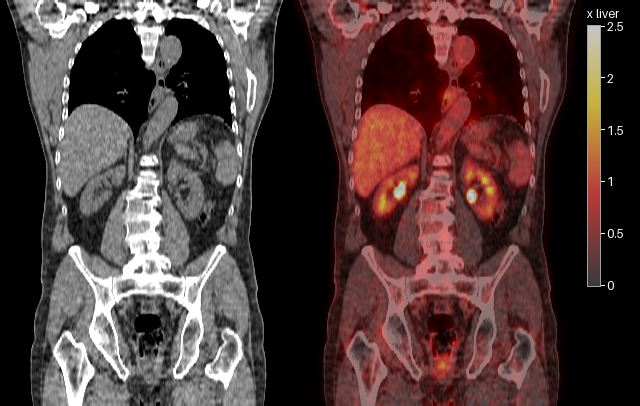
FDG PET/CT, coronal slice; CT on the left, PET fused with CT on the right.
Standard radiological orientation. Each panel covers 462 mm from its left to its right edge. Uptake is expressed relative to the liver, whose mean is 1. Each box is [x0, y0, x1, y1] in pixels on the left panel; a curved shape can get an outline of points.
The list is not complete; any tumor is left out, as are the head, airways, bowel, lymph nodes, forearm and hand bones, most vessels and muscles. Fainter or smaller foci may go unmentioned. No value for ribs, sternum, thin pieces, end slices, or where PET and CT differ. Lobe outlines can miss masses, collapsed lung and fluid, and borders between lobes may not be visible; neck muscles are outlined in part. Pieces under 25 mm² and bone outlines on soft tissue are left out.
The plane lies in the back part of the trunk.
Outlined structures:
- Right adrenal gland: [123, 150, 126, 158]
- Left kidney: [167, 159, 204, 221]; mean uptake 1.1 times the liver's
- Right kidney: [80, 166, 125, 214]; mean uptake 1.1 times the liver's
- Liver: [60, 103, 129, 196]; mean uptake on this slice 1.0 times the whole liver's mean
- Left lower lobe: [166, 62, 231, 124]; mean uptake 0.3 times the liver's
- Right lower lobe: [69, 62, 155, 136]; mean uptake 0.4 times the liver's
- Left upper lobe: [165, 19, 226, 77]; mean uptake 0.2 times the liver's
- Right upper lobe: [70, 19, 141, 83]; mean uptake 0.2 times the liver's
- Spleen: [214, 141, 238, 183] and [175, 144, 197, 158]; mean uptake 0.6 times the liver's
- Stomach: [169, 122, 197, 143]; mean uptake 0.7 times the liver's
- Aorta: [143, 94, 178, 149] and [160, 34, 181, 65]; mean uptake 0.7 times the liver's
- Portal and splenic vein: [200, 147, 208, 155]
- Left gluteus medius: [211, 256, 246, 327]; mean uptake 0.3 times the liver's
- Right gluteus medius: [46, 259, 79, 343]; mean uptake 0.3 times the liver's
- Left gluteus minimus: [204, 284, 216, 327]
- Right gluteus minimus: [70, 284, 93, 333]; mean uptake 0.4 times the liver's
- Left psoas: [162, 194, 187, 261]; mean uptake 0.2 times the liver's
- Left iliopsoas: [187, 262, 204, 274]
- Right psoas: [102, 200, 126, 261]; mean uptake 0.3 times the liver's
- Right iliopsoas: [83, 253, 110, 277]
- Left hip bone: outline 217,247 224,247 225,252 202,284 199,294 199,311 203,333 198,347 198,355 186,374 183,374 182,377 174,377 173,369 181,352 181,334 189,314 189,309 182,302 185,293 185,281 186,278 197,278 198,275 203,274; mean uptake 0.3 times the liver's
- Right ilium, acetabulum and ischium: outline 70,247 78,247 83,264 91,275 94,275 95,278 101,278 102,281 104,278 111,278 111,293 114,302 110,306 109,314 117,337 118,355 121,364 124,365 128,372 125,380 119,377 116,369 100,352 89,333 95,308 95,294 89,281 76,268 69,252; mean uptake 0.3 times the liver's
- Sacrum: [113, 269, 184, 302]; mean uptake 0.4 times the liver's
- Left clavicle: [198, 0, 208, 8]
- Right clavicle: [84, 3, 98, 11]
- Left femur: [206, 328, 242, 389]; mean uptake 0.2 times the liver's
- Right femur: [53, 331, 93, 405]; mean uptake 0.3 times the liver's
- Left humerus: [230, 0, 259, 18]; mean uptake 0.1 times the liver's
- Right humerus: [36, 0, 65, 30]; mean uptake 0.3 times the liver's
- Left scapula: [226, 9, 248, 36] and [247, 69, 256, 111] and [211, 0, 221, 15]; mean uptake 0.3 times the liver's
- Right scapula: outline 78,9 84,9 85,21 81,21 80,24 77,21 72,21 64,36 60,37 60,40 56,40 55,36 50,36 50,28 60,28 67,12 71,16 72,12 77,12; mean uptake 0.4 times the liver's
- Vertebrae (parts of 12 levels): [143, 0, 152, 2] and [166, 0, 169, 2] and [137, 3, 148, 11] and [150, 3, 161, 11] and [154, 9, 169, 21] and [129, 12, 144, 21] and [140, 28, 158, 43] and [143, 47, 155, 58] and [146, 59, 152, 61] and [146, 162, 152, 165] and [141, 172, 153, 177] and [132, 181, 156, 199] and [126, 200, 156, 218] and [126, 219, 156, 236] and [130, 234, 158, 258] and [126, 256, 169, 274]; mean uptake 0.6 times the liver's
- Right ribs: [117, 12, 129, 18] and [89, 22, 100, 33] and [134, 25, 138, 33] and [75, 44, 80, 52] and [69, 59, 73, 68] and [64, 78, 68, 86] and [62, 94, 67, 102] and [62, 109, 67, 121] and [59, 128, 63, 140] and [56, 153, 59, 161] and [56, 178, 59, 190] and [62, 206, 66, 214]
- Left ribs: [167, 12, 183, 18] and [193, 16, 208, 27] and [160, 25, 163, 33] and [217, 37, 222, 46] and [225, 50, 229, 61] and [227, 69, 231, 80] and [230, 87, 234, 96] and [231, 103, 235, 115] and [233, 122, 237, 133] and [238, 144, 241, 155] and [237, 175, 240, 186] and [229, 206, 232, 214]
On PET there is increased uptake at [174, 191, 183, 202], in or next to the left kidney (peak above 2.5 times the liver's mean, the top of the scale). On PET there is increased uptake at [101, 181, 111, 196], in or next to the right kidney (peak above 2.5 times the liver's mean, the top of the scale).